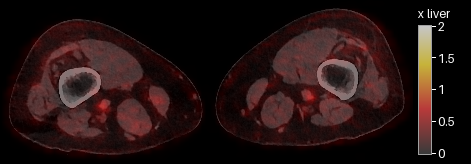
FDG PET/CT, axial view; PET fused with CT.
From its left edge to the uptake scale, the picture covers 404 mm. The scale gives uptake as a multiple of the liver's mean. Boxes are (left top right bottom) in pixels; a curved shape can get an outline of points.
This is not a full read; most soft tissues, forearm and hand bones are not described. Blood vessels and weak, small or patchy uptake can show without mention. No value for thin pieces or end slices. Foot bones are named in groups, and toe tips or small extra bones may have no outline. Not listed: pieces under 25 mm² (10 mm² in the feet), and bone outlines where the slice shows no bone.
Thighs.
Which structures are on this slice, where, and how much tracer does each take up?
Left femur, (317 58 357 98), mean uptake 0.1 times the liver's. The right femur is at (59 67 101 107), mean uptake 0.1 times the liver's.